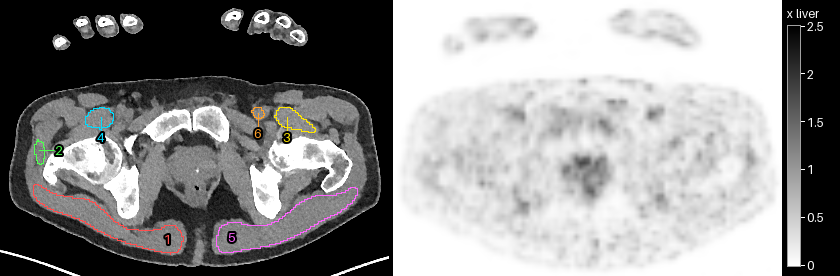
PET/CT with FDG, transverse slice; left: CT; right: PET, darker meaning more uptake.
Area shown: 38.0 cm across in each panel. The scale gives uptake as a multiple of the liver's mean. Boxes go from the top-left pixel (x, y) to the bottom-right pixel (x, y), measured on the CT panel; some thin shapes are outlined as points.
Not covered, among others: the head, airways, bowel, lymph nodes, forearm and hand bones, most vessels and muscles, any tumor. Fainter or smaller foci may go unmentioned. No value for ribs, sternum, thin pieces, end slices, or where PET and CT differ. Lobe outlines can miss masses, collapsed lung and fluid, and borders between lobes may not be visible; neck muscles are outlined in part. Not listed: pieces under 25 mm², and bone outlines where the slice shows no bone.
Pelvis.
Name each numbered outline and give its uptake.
1: right gluteus maximus, mean uptake 0.3 times the liver's
2: right gluteus medius
3: left iliopsoas, mean uptake 0.3 times the liver's
4: right iliopsoas, mean uptake 0.3 times the liver's
5: left gluteus maximus, mean uptake 0.3 times the liver's
6: left femoral vein
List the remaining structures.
Left femoral artery: (262, 105) to (269, 114)
Right femoral artery: (116, 104) to (124, 114)
Right femoral vein: (122, 108) to (133, 118)
Left ischium: (249, 166) to (281, 220); mean uptake 0.6 times the liver's
Left pubic bone: (192, 106) to (228, 142); mean uptake 0.7 times the liver's
Right ischium: (105, 167) to (138, 219); mean uptake 0.6 times the liver's
Right pubic bone: (145, 109) to (190, 142); mean uptake 0.8 times the liver's
Right acetabulum: (126, 137) to (132, 148)
Left femur: (282, 137) to (353, 191) and (269, 146) to (276, 163); mean uptake 0.3 times the liver's
Right femur: (42, 137) to (121, 188); mean uptake 0.5 times the liver's